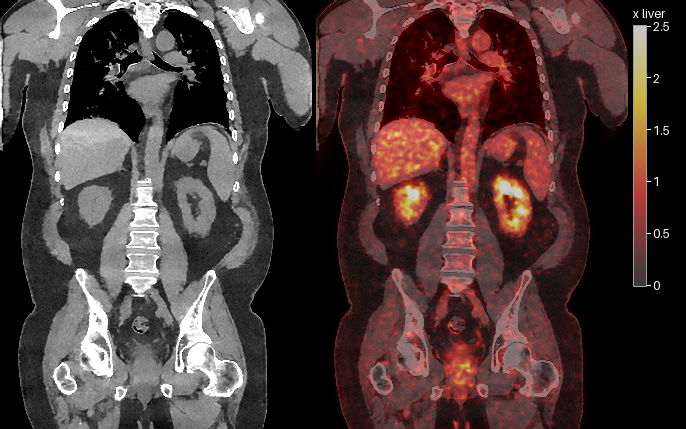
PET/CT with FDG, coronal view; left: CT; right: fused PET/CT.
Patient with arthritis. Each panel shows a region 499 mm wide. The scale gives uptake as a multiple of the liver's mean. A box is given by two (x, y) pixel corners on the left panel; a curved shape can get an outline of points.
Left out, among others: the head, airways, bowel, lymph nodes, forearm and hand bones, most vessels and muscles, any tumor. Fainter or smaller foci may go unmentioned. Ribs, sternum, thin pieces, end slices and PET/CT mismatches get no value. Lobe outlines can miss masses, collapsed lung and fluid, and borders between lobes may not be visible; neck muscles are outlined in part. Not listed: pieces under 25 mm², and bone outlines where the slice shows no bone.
The plane lies in the back part of the trunk.
| Structure | Location | Uptake |
|---|---|---|
| right adrenal gland | (118, 165)-(125, 169) | - |
| urinary bladder | (135, 345)-(150, 354) | peak uptake 1.2 times the liver's mean |
| left kidney | (177, 176)-(215, 233) | mean uptake 2.1 times the liver's |
| right kidney | (77, 184)-(111, 224) | mean uptake 1.7 times the liver's |
| liver | (58, 116)-(130, 188) | mean uptake on this slice 1.0 times the whole liver's mean |
| left lower lobe | (166, 85)-(228, 138) | mean uptake 0.2 times the liver's |
| right lower lobe | (63, 74)-(144, 140) | mean uptake 0.2 times the liver's |
| right middle lobe | (98, 73)-(104, 75) | - |
| left upper lobe | (164, 11)-(226, 103) and (178, 79)-(188, 89) | mean uptake 0.3 times the liver's |
| right upper lobe | (74, 10)-(137, 74) | mean uptake 0.3 times the liver's |
| spleen | outline (205, 124) (219, 131) (228, 140) (233, 182) (228, 198) (224, 200) (217, 193) (208, 177) (208, 159) (210, 158) (210, 139) (208, 135) (203, 130) (197, 129) (193, 130) (187, 137) (180, 138) (184, 131) (190, 128) (199, 128) | mean uptake 0.8 times the liver's |
| stomach | (173, 136)-(199, 160) | mean uptake 0.9 times the liver's |
| left atrium | (131, 76)-(162, 103) | mean uptake 0.9 times the liver's |
| aorta | (144, 115)-(163, 178) and (155, 30)-(174, 49) | mean uptake 0.9 times the liver's |
| left iliac vein | outline (149, 288) (156, 289) (163, 299) (172, 320) (171, 324) (165, 322) (157, 303) (147, 292) | mean uptake 0.6 times the liver's |
| right iliac vein | (122, 294)-(130, 312) | - |
| portal and splenic vein | (201, 161)-(205, 164) | - |
| pulmonary artery | (165, 51)-(182, 64) and (112, 70)-(118, 73) and (127, 66)-(133, 70) | mean uptake 0.8 times the liver's |
| right gluteus maximus | (57, 400)-(67, 418) and (59, 309)-(62, 313) | - |
| left gluteus medius | (209, 283)-(236, 354) | mean uptake 0.3 times the liver's |
| right gluteus medius | (49, 276)-(81, 365) | mean uptake 0.3 times the liver's |
| left gluteus minimus | outline (204, 303) (208, 305) (210, 323) (224, 346) (225, 354) (220, 354) (214, 341) (205, 332) (202, 324) | mean uptake 0.2 times the liver's |
| right gluteus minimus | outline (86, 310) (86, 332) (79, 343) (79, 347) (76, 349) (76, 353) (68, 362) (65, 362) | mean uptake 0.3 times the liver's |
| left iliopsoas | (159, 210)-(203, 319) | mean uptake 0.2 times the liver's |
| right iliopsoas | (85, 208)-(129, 309) | mean uptake 0.2 times the liver's |
| left ilium and acetabulum | outline (208, 270) (214, 270) (216, 277) (207, 289) (202, 306) (201, 328) (209, 336) (210, 343) (209, 345) (198, 344) (190, 350) (185, 350) (181, 354) (183, 367) (181, 370) (177, 370) (175, 369) (175, 345) (180, 334) (180, 323) (204, 287) | mean uptake 0.3 times the liver's |
| left inferior pubic (ischiopubic) ramus | (160, 383)-(171, 397) | mean uptake 0.5 times the liver's |
| left acetabulum and ischium | (187, 364)-(192, 370) | - |
| right ilium and acetabulum | outline (77, 268) (83, 270) (86, 288) (106, 316) (106, 337) (111, 348) (112, 368) (111, 374) (108, 375) (96, 374) (94, 369) (99, 359) (98, 356) (93, 352) (85, 352) (80, 347) (81, 341) (87, 333) (90, 309) (88, 300) (76, 277) (75, 271) | mean uptake 0.4 times the liver's |
| right inferior pubic (ischiopubic) ramus | (115, 386)-(126, 399) | - |
| left femur | (187, 343)-(242, 395) | mean uptake 0.2 times the liver's |
| right femur | (53, 363)-(76, 393) and (79, 349)-(99, 369) | mean uptake 0.2 times the liver's |
| left humerus | (255, 11)-(263, 24) | - |
| left scapula | (224, 5)-(254, 33) | mean uptake 0.4 times the liver's |
| right scapula | outline (48, 0) (60, 0) (67, 8) (97, 3) (89, 5) (86, 9) (79, 7) (68, 10) (62, 16) (59, 23) (59, 32) (57, 37) (54, 38) (49, 37) (49, 31) (56, 24) (57, 15) | mean uptake 0.2 times the liver's |
| vertebrae (parts of 8 levels) | (135, 0)-(159, 18) and (138, 19)-(154, 33) and (138, 179)-(148, 180) and (135, 188)-(155, 204) and (130, 208)-(157, 224) and (126, 231)-(158, 248) and (126, 251)-(157, 270) and (126, 276)-(154, 292) | mean uptake 0.6 times the liver's |
| right ribs | (106, 0)-(128, 10) and (86, 18)-(96, 27) and (75, 36)-(81, 44) and (70, 51)-(75, 60) and (68, 69)-(72, 77) and (65, 85)-(68, 92) and (63, 103)-(67, 110) and (58, 123)-(62, 132) and (55, 145)-(59, 154) and (55, 171)-(58, 180) and (60, 199)-(62, 204) | - |
| left ribs | (158, 3)-(195, 14) and (204, 20)-(213, 27) and (216, 40)-(221, 48) and (220, 56)-(225, 65) and (223, 74)-(228, 82) and (228, 93)-(231, 99) and (229, 111)-(234, 119) and (232, 130)-(235, 140) and (233, 154)-(236, 163) and (233, 183)-(238, 190) | - |
Increased uptake in or close to the left kidney lies at (182, 179)-(206, 197), (193, 219)-(201, 224) and (200, 206)-(210, 213); highest among them: peak above 2.5 times the liver's mean, the top of the scale. On PET there is increased uptake at (90, 186)-(101, 203), in or next to the right kidney (peak above 2.5 times the liver's mean, the top of the scale).